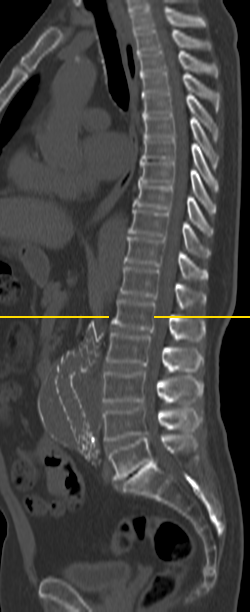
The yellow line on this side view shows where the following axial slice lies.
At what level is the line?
The line crosses the L1 vertebral body.
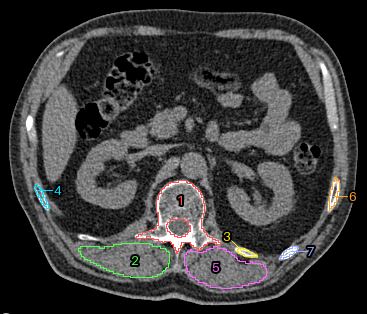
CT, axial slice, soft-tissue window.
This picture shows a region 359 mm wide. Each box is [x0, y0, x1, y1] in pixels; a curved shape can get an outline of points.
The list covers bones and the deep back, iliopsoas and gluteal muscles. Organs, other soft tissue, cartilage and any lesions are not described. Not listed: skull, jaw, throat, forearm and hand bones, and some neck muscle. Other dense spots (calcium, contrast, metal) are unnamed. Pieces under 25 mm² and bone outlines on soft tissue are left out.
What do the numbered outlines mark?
1: L1 vertebra
2: right deep back muscles
3: left 12th rib
4: right 11th rib
5: left deep back muscles
6: left 10th rib
7: left 11th rib
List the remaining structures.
Right 10th rib: [27, 115, 31, 131]
Right 12th rib: [78, 234, 95, 239]